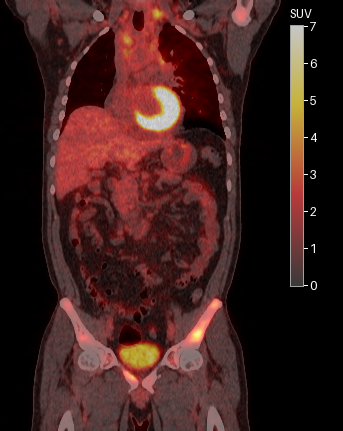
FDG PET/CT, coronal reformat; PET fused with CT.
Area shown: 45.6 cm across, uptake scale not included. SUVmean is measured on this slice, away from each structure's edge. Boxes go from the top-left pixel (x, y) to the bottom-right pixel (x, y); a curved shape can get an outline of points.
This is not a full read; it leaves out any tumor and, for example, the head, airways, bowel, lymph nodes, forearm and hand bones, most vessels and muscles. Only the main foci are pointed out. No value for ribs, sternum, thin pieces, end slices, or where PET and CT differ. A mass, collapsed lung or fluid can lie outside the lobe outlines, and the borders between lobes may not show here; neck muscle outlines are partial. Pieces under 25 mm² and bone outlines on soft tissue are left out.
The plane lies in the middle of the trunk.
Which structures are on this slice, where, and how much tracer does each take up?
| Structure | Location | Uptake |
|---|---|---|
| urinary bladder | (120, 345) to (158, 368) | peak SUV 5.9 in this picture |
| gallbladder | (90, 171) to (101, 175) | - |
| liver | (54, 107) to (168, 198) | SUVmean 2.4 |
| left lower lobe | (184, 90) to (224, 138) | SUVmean 0.6 |
| right lower lobe | outline (73, 101) (89, 101) (92, 104) (85, 104) (84, 106) (74, 108) (66, 116) (63, 125) (67, 103) (72, 103) | - |
| right middle lobe | (67, 79) to (111, 106) | SUVmean 0.6 |
| left upper lobe | (159, 24) to (214, 108) and (202, 99) to (211, 110) | SUVmean 1.2 |
| right upper lobe | (71, 30) to (114, 81) | SUVmean 0.6 |
| pancreas | (111, 176) to (138, 220) and (155, 169) to (180, 185) | SUVmean 1.8 |
| stomach | (161, 141) to (196, 171) | SUVmean 1.8 |
| left thyroid lobe | (144, 15) to (147, 27) | - |
| myocardium | outline (163, 90) (168, 90) (178, 97) (180, 119) (172, 134) (153, 136) (142, 130) (139, 118) (142, 116) (146, 125) (151, 129) (166, 129) (170, 125) (174, 115) (174, 107) (169, 98) (159, 95) | SUVmean 5.5 |
| left atrium | (139, 90) to (155, 113) | SUVmean 2.1 |
| right atrium | (106, 86) to (134, 126) | SUVmean 1.6 |
| left ventricle | (142, 96) to (173, 128) | above SUV 7, the top of the scale |
| aorta | (128, 49) to (150, 70) | SUVmean 2.0 |
| left iliac artery | (167, 320) to (172, 329) | - |
| right iliac artery | (106, 317) to (111, 325) | - |
| left iliac vein | (167, 328) to (173, 340) | - |
| right iliac vein | (106, 324) to (112, 336) | - |
| portal and splenic vein | (154, 180) to (160, 185) | - |
| pulmonary artery | (134, 66) to (159, 80) | SUVmean 1.8 |
| left gluteus medius | (214, 322) to (228, 348) | SUVmean 0.6 |
| right gluteus medius | (48, 324) to (59, 348) | - |
| left gluteus minimus | (205, 311) to (219, 355) | SUVmean 0.8 |
| right gluteus minimus | (61, 313) to (72, 344) | SUVmean 0.6 |
| left iliopsoas | (173, 304) to (209, 340) and (196, 364) to (207, 393) | SUVmean 0.8 |
| right iliopsoas | (78, 309) to (105, 342) and (73, 373) to (86, 393) | SUVmean 0.8 |
| left ilium and acetabulum | outline (216, 298) (221, 302) (221, 306) (217, 307) (208, 320) (198, 346) (190, 346) (180, 354) (177, 368) (161, 364) (165, 352) (186, 338) | SUVmean 2.5 |
| left pubic bone | (142, 369) to (156, 393) | SUVmean 1.6 |
| right hip bone around the acetabulum | outline (62, 298) (67, 298) (77, 318) (92, 338) (107, 349) (112, 350) (117, 364) (113, 364) (108, 368) (101, 368) (98, 358) (88, 349) (81, 348) (76, 338) (73, 322) (65, 309) (59, 304) | SUVmean 1.4 |
| right pubic bone | (122, 369) to (137, 389) | - |
| left clavicle | (184, 9) to (192, 20) | - |
| right clavicle | (93, 11) to (102, 20) | - |
| left femur | (179, 349) to (202, 372) and (207, 407) to (223, 430) | SUVmean 0.6 |
| right femur | (78, 349) to (98, 370) and (58, 410) to (73, 430) | SUVmean 0.6 |
| left humerus | (232, 0) to (252, 25) | SUVmean 1.6 |
| right ribs | (99, 28) to (108, 35) and (84, 47) to (87, 53) and (71, 62) to (75, 68) and (66, 77) to (70, 85) and (62, 96) to (66, 104) and (59, 111) to (63, 119) and (53, 131) to (58, 140) and (50, 156) to (54, 166) and (50, 186) to (54, 194) | - |
| left ribs | (175, 26) to (185, 35) and (196, 43) to (201, 50) and (207, 58) to (211, 65) and (212, 75) to (217, 83) and (218, 94) to (222, 102) and (220, 111) to (225, 119) and (224, 127) to (230, 138) and (226, 154) to (230, 164) and (228, 180) to (230, 190) | - |
There is a focus of increased uptake in the lower neck or upper chest, left of the midline (peak SUV 4.9 in this picture), at (151, 9) to (163, 20). Focal uptake in the chest, right of the midline, at (122, 32) to (131, 44): peak SUV 4.5 in this picture. Focal uptake in the chest, left of the midline, next to the left upper lobe, at (159, 56) to (164, 65): peak SUV 3.9 in this picture. There is a focus of increased uptake in the chest, right of the midline, next to the aorta (peak SUV 3.7 in this picture), at (123, 49) to (129, 55). A focus of increased uptake lies in the chest, near the midline, next to the aorta, at (150, 45) to (154, 50); peak SUV 3.2 in this picture.